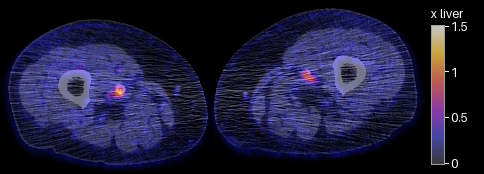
PET/CT with FDG, transverse slice; PET fused with CT.
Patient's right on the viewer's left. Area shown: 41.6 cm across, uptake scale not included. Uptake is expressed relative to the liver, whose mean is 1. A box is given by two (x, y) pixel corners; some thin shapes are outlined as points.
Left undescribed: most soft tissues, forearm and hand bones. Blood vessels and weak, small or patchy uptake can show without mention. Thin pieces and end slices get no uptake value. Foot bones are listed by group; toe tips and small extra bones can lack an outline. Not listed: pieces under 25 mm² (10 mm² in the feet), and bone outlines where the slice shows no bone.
The slice passes through the thighs.
Outlined structures:
- Left femur: (332, 56)-(365, 94); mean uptake 0.1 times the liver's
- Right femur: (58, 70)-(91, 107); mean uptake 0.1 times the liver's